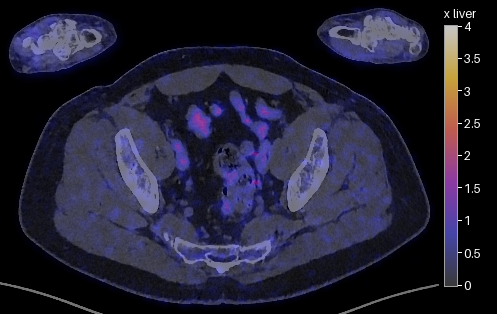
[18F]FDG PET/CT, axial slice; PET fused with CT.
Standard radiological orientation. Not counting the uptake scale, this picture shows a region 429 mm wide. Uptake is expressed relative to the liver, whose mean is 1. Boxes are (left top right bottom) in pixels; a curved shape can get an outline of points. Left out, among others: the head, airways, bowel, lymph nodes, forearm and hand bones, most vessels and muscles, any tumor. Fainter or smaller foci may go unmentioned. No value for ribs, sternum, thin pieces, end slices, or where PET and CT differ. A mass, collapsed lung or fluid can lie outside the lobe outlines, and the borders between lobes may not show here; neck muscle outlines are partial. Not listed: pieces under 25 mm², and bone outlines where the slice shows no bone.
The slice passes through the pelvis.
| Structure | Location | Uptake |
|---|---|---|
| left iliac artery | (260 139 270 151) | - |
| right iliac artery | (173 139 182 151) | - |
| left iliac vein | (256 152 268 172) | - |
| right iliac vein | (176 150 188 169) | - |
| left gluteus maximus | outline 382,201 385,201 387,217 384,225 373,234 314,255 276,274 263,272 269,258 295,243 300,236 338,223 | mean uptake 0.3 times the liver's |
| right gluteus maximus | outline 65,199 89,215 117,229 147,238 172,253 184,267 184,277 171,279 86,248 71,239 57,220 | mean uptake 0.2 times the liver's |
| left gluteus medius | (306 124 385 225) | mean uptake 0.3 times the liver's |
| right gluteus medius | (62 126 118 217) and (129 218 138 223) | mean uptake 0.2 times the liver's |
| left gluteus minimus | (314 127 349 200) | mean uptake 0.3 times the liver's |
| right gluteus minimus | outline 100,124 110,130 113,162 119,177 135,198 135,205 117,194 100,171 96,154 96,132 | mean uptake 0.3 times the liver's |
| left iliopsoas | (268 106 327 174) | mean uptake 0.2 times the liver's |
| right iliopsoas | (116 109 172 174) | mean uptake 0.2 times the liver's |
| left ilium | (287 128 328 211) | mean uptake 0.4 times the liver's |
| right ilium | (115 128 157 213) | mean uptake 0.4 times the liver's |
| sacrum | (174 240 269 273) | mean uptake 0.5 times the liver's |